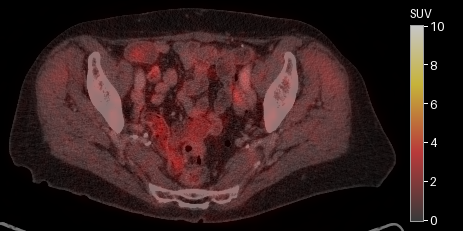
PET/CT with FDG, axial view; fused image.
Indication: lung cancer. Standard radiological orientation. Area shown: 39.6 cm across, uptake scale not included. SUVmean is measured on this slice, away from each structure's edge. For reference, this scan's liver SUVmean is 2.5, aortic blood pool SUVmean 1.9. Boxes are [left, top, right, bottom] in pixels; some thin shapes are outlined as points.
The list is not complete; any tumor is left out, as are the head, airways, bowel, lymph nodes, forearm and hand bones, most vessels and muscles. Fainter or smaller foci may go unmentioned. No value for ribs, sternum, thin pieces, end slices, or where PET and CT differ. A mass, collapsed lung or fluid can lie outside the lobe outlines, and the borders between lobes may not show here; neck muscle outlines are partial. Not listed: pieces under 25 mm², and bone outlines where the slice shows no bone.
The slice passes through the pelvis.
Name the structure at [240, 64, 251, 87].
Left iliac artery.
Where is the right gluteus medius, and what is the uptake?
Outline 54,54 63,57 66,101 105,134 106,143 76,130 60,129 41,113 38,82 44,65; SUVmean 1.1.
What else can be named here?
Left ilium: [263, 51, 297, 130]; SUVmean 1.3
Left iliac vein: [246, 87, 256, 104]
Right iliac artery: [135, 68, 145, 86]
Right gluteus minimus: [67, 51, 102, 121]; SUVmean 1.1
Sacrum: [149, 185, 239, 207]; SUVmean 0.9
Right iliac vein: [132, 87, 143, 104]
Right iliopsoas: [86, 41, 131, 92]; SUVmean 1.1
Right gluteus maximus: outline 43,122 49,122 108,153 145,185 153,201 140,200 97,173 58,156 44,141; SUVmean 0.9
Left iliopsoas: [252, 37, 294, 90]; SUVmean 1.2
Left gluteus medius: [280, 51, 347, 147]; SUVmean 1.3
Left gluteus maximus: outline 341,127 347,131 347,146 339,153 298,167 270,186 241,197 241,191 273,167 284,154; SUVmean 0.8
Right ilium: [87, 51, 122, 132]; SUVmean 1.2
Left gluteus minimus: [288, 51, 316, 121]; SUVmean 1.2